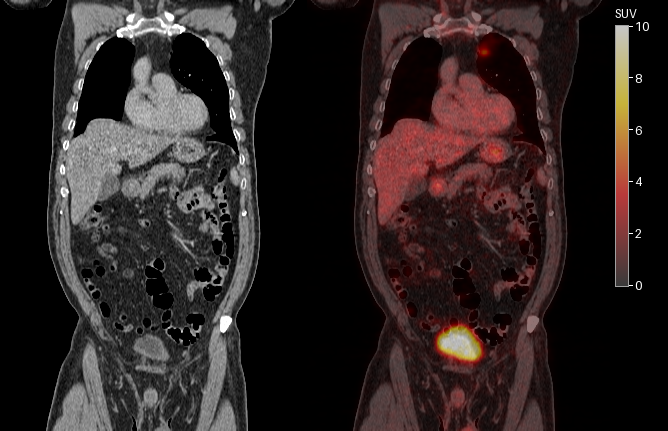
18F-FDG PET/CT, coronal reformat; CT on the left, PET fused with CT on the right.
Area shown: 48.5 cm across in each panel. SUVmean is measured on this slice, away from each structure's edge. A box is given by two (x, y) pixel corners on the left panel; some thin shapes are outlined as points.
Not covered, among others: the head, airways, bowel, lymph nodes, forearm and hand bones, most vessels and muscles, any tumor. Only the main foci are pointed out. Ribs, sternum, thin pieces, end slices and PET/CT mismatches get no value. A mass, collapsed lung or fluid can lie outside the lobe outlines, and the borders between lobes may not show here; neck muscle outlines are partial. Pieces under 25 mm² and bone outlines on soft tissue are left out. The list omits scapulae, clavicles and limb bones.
The plane lies in the middle of the trunk.
[{"structure": "gallbladder", "location": "(98, 174)-(119, 200)", "uptake": "mean SUV 1.2"}, {"structure": "liver", "location": "(65, 118)-(181, 224)", "uptake": "mean SUV 2.3"}, {"structure": "lower lobe of the left lung", "location": "(208, 133)-(237, 153)"}, {"structure": "middle lobe of the right lung", "location": "(75, 90)-(126, 134)", "uptake": "mean SUV 0.4"}, {"structure": "upper lobe of the left lung", "location": "(169, 34)-(231, 132)", "uptake": "mean SUV 0.5"}, {"structure": "upper lobe of the right lung", "location": "(82, 37)-(133, 95)", "uptake": "mean SUV 0.3"}, {"structure": "pancreas", "location": "(140, 163)-(184, 198)", "uptake": "mean SUV 1.5"}, {"structure": "spleen", "location": "(230, 169)-(238, 185)"}, {"structure": "stomach with its contents", "location": "(173, 139)-(204, 162)", "uptake": "mean SUV 2.5; in or next to it: SUV up to 4.6 here"}, {"structure": "heart muscle", "location": "(163, 92)-(208, 134)", "uptake": "mean SUV 2.1"}, {"structure": "right atrium", "location": "(123, 88)-(151, 130)", "uptake": "mean SUV 1.8"}, {"structure": "left ventricle", "location": "(176, 97)-(203, 128)", "uptake": "mean SUV 2.2"}, {"structure": "right ventricle", "location": "(149, 86)-(175, 134)", "uptake": "mean SUV 1.9"}, {"structure": "aorta", "location": "(133, 58)-(154, 98)", "uptake": "mean SUV 1.4"}, {"structure": "portal or splenic vein", "location": "(121, 157)-(128, 160)"}, {"structure": "pulmonary artery", "location": "(152, 73)-(172, 87)", "uptake": "mean SUV 1.6"}, {"structure": "left iliopsoas muscle", "location": "(209, 324)-(219, 361)"}, {"structure": "left pelvic bone", "location": "(220, 315)-(231, 331)"}, {"structure": "sternum", "location": "(131, 17)-(167, 35)"}, {"structure": "right ribs", "location": "(116, 28)-(126, 36) and (96, 43)-(101, 50) and (84, 60)-(90, 68) and (79, 79)-(83, 89) and (73, 103)-(76, 111) and (68, 120)-(74, 128) and (63, 141)-(67, 149) and (60, 165)-(64, 173) and (61, 187)-(67, 194)"}, {"structure": "left ribs", "location": "(172, 24)-(184, 35) and (202, 37)-(208, 46) and (216, 56)-(222, 63) and (223, 71)-(228, 80) and (229, 88)-(232, 98) and (230, 109)-(234, 119) and (233, 129)-(239, 140) and (239, 156)-(243, 164) and (241, 180)-(245, 188) and (242, 210)-(246, 215)"}]
There is a focus of increased uptake in the left lung field, in or next to the upper lobe of the left lung (SUV up to 5.0 here), at (173, 49)-(180, 55).
There is increased uptake at (129, 324)-(174, 361) (peak above the display maximum of SUV 10).